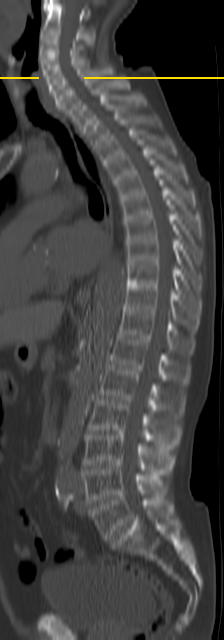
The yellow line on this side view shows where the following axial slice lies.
Level: C5.
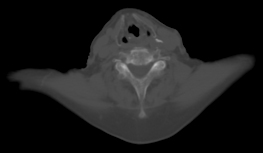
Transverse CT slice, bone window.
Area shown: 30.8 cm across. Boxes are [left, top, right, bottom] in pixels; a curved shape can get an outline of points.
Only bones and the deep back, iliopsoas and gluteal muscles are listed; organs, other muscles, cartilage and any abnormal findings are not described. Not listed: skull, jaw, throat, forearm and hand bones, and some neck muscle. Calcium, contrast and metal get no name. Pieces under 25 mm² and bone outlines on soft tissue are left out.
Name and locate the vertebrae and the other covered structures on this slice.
The C5 vertebra is at [114, 48, 168, 64]. The part of C6 is at outline 160,60 165,65 154,71 143,98 139,98 134,86 116,68 116,64 122,63 134,77 142,78. Part of C7 at [140, 111, 144, 117]. Left deep back muscles (part): [148, 85, 168, 104]. The right deep back muscles (part) are at [110, 85, 131, 105].